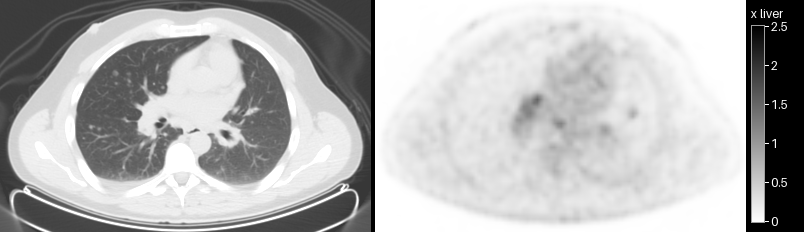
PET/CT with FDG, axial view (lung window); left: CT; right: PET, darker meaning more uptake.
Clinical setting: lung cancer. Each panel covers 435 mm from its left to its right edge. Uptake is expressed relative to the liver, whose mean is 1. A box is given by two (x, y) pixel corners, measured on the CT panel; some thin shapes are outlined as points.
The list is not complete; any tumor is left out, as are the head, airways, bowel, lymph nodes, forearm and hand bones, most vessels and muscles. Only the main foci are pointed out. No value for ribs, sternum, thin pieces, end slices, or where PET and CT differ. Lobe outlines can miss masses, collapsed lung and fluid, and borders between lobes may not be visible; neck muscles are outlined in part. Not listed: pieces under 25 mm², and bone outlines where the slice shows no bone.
Chest.
[{"structure": "left lower lobe", "location": "(198, 130)-(289, 184)", "uptake": "mean uptake 0.4 times the liver's"}, {"structure": "right lower lobe", "location": "(75, 111)-(182, 184)", "uptake": "mean uptake 0.3 times the liver's"}, {"structure": "right middle lobe", "location": "(77, 79)-(167, 120) and (188, 36)-(209, 50)", "uptake": "mean uptake 0.3 times the liver's"}, {"structure": "left upper lobe", "location": "(223, 39)-(291, 133)", "uptake": "mean uptake 0.3 times the liver's"}, {"structure": "right upper lobe", "location": "(83, 36)-(195, 91)", "uptake": "mean uptake 0.2 times the liver's"}, {"structure": "left atrium", "location": "(180, 97)-(217, 121)"}, {"structure": "right atrium", "location": "(168, 59)-(188, 90)", "uptake": "mean uptake 0.6 times the liver's"}, {"structure": "right ventricle", "location": "(194, 47)-(236, 81)", "uptake": "mean uptake 0.6 times the liver's"}, {"structure": "aorta", "location": "(188, 71)-(210, 92) and (189, 133)-(210, 154)", "uptake": "mean uptake 0.7 times the liver's"}, {"structure": "left deep back muscles", "location": "(186, 189)-(220, 208)", "uptake": "mean uptake 0.2 times the liver's"}, {"structure": "right deep back muscles", "location": "(142, 190)-(177, 210)", "uptake": "mean uptake 0.3 times the liver's"}, {"structure": "left scapula", "location": "outline (325, 146) (329, 146) (330, 151) (324, 160) (316, 161) (304, 167) (286, 183) (275, 185) (278, 181) (287, 179) (292, 172) (310, 163)"}, {"structure": "right scapula", "location": "outline (37, 142) (40, 142) (62, 166) (68, 168) (76, 179) (85, 184) (80, 184) (73, 180) (65, 169) (58, 166) (50, 158) (41, 157) (36, 148)"}, {"structure": "sternum", "location": "(170, 24)-(201, 36)"}, {"structure": "vertebrae (parts of two levels)", "location": "(166, 144)-(194, 172) and (187, 176)-(197, 185) and (166, 177)-(176, 185) and (174, 181)-(198, 203) and (152, 186)-(164, 194)"}, {"structure": "right ribs", "location": "(92, 44)-(121, 69) and (72, 84)-(82, 103) and (66, 119)-(73, 144) and outline (82, 161) (98, 182) (100, 190) (95, 188) (82, 174) (80, 169) and outline (165, 169) (167, 170) (166, 177) (149, 191) (133, 196) (124, 196) (125, 192) (153, 180)"}, {"structure": "left ribs", "location": "(248, 41)-(277, 70) and (287, 92)-(295, 115) and (289, 130)-(298, 153) and outline (278, 166) (282, 168) (278, 177) (266, 188) (256, 192) (261, 182) and outline (196, 167) (207, 176) (232, 188) (233, 191) (211, 186) (197, 176) (195, 173)"}]
Focal uptake in the chest, right of the midline, next to the right middle lobe, at (159, 98)-(163, 102): peak uptake 1.5 times the liver's mean.